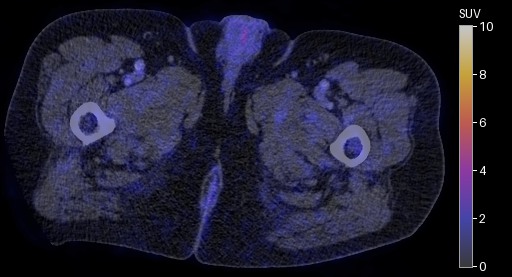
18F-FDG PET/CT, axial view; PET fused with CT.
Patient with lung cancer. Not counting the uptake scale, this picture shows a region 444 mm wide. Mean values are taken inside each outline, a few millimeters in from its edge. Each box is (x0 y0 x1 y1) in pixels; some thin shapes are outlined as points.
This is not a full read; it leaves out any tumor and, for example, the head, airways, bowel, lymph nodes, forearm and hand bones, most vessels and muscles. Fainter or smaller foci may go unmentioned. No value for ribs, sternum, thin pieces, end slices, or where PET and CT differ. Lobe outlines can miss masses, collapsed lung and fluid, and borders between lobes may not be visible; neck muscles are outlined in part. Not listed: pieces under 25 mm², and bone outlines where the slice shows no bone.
Level of the upper thighs, below the pelvic bones.
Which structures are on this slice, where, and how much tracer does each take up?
Left gluteus maximus, (275 183 385 246), SUVmean about 0.6. The right gluteus maximus is at (43 158 117 217), SUVmean about 0.6. The left femur is at (330 124 369 166), SUVmean about 1.2. The right femur is at (70 102 114 144), SUVmean about 1.1.